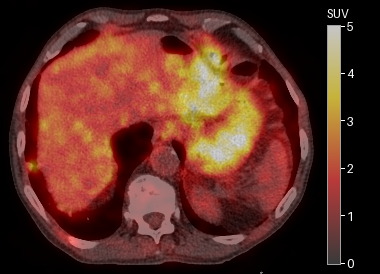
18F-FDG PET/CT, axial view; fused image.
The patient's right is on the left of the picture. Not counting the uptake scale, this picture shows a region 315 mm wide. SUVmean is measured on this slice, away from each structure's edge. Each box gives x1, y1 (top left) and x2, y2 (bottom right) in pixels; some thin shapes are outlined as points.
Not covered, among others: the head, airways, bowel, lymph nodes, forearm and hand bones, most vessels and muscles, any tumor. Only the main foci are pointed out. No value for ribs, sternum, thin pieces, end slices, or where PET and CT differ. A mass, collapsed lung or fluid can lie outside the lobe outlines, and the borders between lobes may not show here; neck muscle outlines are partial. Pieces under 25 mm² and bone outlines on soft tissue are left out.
Lower chest and upper abdomen.
Outlined structures:
Left kidney: x1=191 y1=186 x2=221 y2=221; mean SUV 1.3
Liver: x1=37 y1=29 x2=192 y2=210; mean SUV 2.1
Lower lobe of the left lung: outline 263,62 269,63 272,66 273,69 275,70 275,72 278,73 278,75 281,77 282,81 284,82 285,87 289,91 289,95 292,97 293,102 295,103 295,107 296,108 296,125 298,126 298,138 299,139 299,158 298,159 298,164 296,165 295,175 293,176 293,181 292,184 290,185 291,184 291,180 293,179 294,170 296,169 296,165 294,164 293,140 291,139 290,134 288,133 288,126 286,125 285,122 285,110 283,109 283,106 280,104 279,100 277,99 276,94 274,93 273,85 271,84 270,79 267,76 262,76 and outline 182,194 193,215 206,225 219,228 221,233 206,232 194,226 183,209 and x1=174 y1=143 x2=182 y2=158
Lower lobe of the right lung: outline 139,125 147,125 152,130 148,139 150,150 124,182 118,226 101,238 79,238 63,229 43,206 29,174 34,168 38,171 51,204 65,216 81,216 102,210 119,192 121,170 114,155 114,140 and x1=25 y1=79 x2=38 y2=162; mean SUV 0.5
Middle lobe of the right lung: x1=77 y1=36 x2=87 y2=42 and x1=63 y1=43 x2=70 y2=52
Spleen: x1=253 y1=140 x2=289 y2=209 and x1=214 y1=190 x2=228 y2=196; mean SUV 1.4
Stomach with its contents: x1=159 y1=34 x2=261 y2=176; mean SUV 3.5; within 1 cm of its outline or inside it: peak above the display maximum of SUV 5
Aorta: x1=149 y1=145 x2=178 y2=175; mean SUV 1.1
IVC: x1=116 y1=117 x2=135 y2=127
Left paraspinal muscles: x1=162 y1=234 x2=218 y2=255; mean SUV 0.6
Right paraspinal muscles: x1=102 y1=236 x2=153 y2=255; mean SUV 0.7
Vertebrae (parts of two levels): x1=128 y1=174 x2=173 y2=232 and x1=140 y1=227 x2=173 y2=242; mean SUV 0.7
Right ribs: x1=46 y1=51 x2=55 y2=59 and x1=20 y1=85 x2=28 y2=110 and x1=17 y1=131 x2=24 y2=155 and x1=25 y1=185 x2=45 y2=218 and x1=125 y1=213 x2=131 y2=219 and x1=69 y1=236 x2=93 y2=247
Left ribs: x1=286 y1=80 x2=298 y2=102 and x1=300 y1=130 x2=307 y2=158 and x1=276 y1=188 x2=295 y2=216 and x1=174 y1=209 x2=178 y2=217 and x1=214 y1=234 x2=245 y2=242